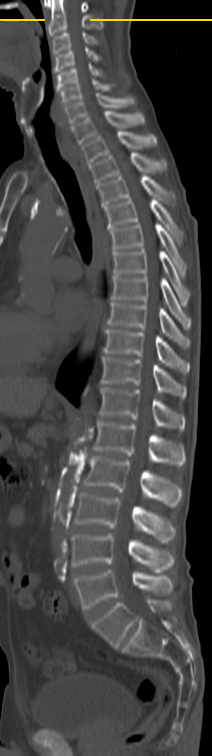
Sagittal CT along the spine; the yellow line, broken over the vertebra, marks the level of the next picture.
The line crosses the C2 vertebral body.
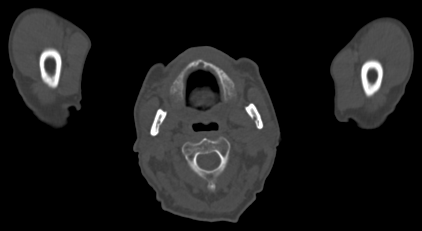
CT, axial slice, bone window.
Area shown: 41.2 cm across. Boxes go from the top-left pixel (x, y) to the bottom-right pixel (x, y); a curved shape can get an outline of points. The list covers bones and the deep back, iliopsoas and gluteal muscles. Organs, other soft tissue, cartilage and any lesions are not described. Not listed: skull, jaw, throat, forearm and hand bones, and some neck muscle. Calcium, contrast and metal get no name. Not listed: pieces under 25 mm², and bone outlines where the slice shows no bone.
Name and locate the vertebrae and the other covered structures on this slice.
Anatomy:
C2 vertebra: (182, 137) to (229, 190)
Left humerus: (361, 58) to (382, 98)
Right humerus: (39, 47) to (61, 89)